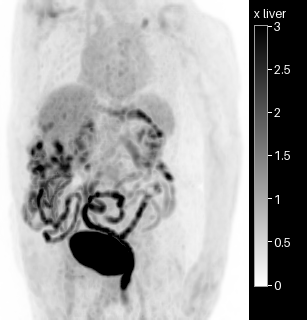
FDG PET of the trunk, maximum intensity projection, seen from 35° left of the front (left anterior oblique), from the shoulders to the upper thighs; darker means more uptake.
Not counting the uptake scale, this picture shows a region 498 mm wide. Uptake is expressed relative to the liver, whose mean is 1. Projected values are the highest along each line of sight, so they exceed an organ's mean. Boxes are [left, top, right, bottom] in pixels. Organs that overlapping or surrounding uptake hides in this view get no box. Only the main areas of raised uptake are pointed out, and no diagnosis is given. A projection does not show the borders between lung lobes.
| Structure | Location | Uptake |
|---|---|---|
| liver | [34, 85, 102, 153] | projected value about 1.2 x the liver's mean |
| spleen | [132, 93, 176, 140] | projected value about 0.9 x the liver's mean |
| right kidney | [65, 117, 100, 173] | peak uptake 2.8 times the liver's mean |
| left kidney | [129, 122, 166, 173] | peak uptake 2.3 times the liver's mean |
| urinary bladder | [66, 217, 134, 278] | peak over 3 x liver, where the scale ends |
Focal uptake over the spleen, at [156, 130, 162, 138]: peak over 3 x liver, where the scale ends. There is a focus of increased uptake at the level of the lower neck or upper chest, 13 cm right of the midline (peak uptake 1.6 times the liver's mean), at [48, 12, 57, 18].
Further increased uptake at [28, 188, 71, 228], [119, 202, 147, 239] and [31, 159, 52, 179] (brightest of these: peak over 3 x liver, where the scale ends) lies outside the named organs, though on this projection it may overlap them. There is also increased uptake at [80, 192, 125, 223], [118, 239, 135, 290] and [53, 139, 64, 155] on this projection (brightest of these: peak over 3 x liver, where the scale ends).